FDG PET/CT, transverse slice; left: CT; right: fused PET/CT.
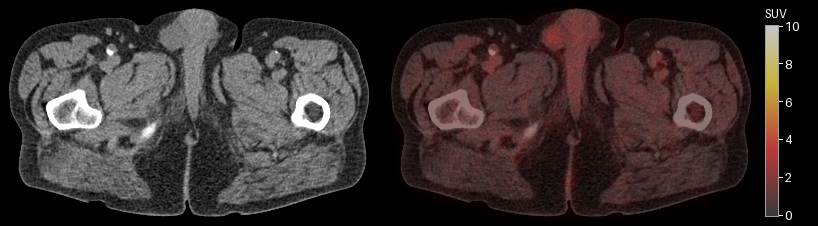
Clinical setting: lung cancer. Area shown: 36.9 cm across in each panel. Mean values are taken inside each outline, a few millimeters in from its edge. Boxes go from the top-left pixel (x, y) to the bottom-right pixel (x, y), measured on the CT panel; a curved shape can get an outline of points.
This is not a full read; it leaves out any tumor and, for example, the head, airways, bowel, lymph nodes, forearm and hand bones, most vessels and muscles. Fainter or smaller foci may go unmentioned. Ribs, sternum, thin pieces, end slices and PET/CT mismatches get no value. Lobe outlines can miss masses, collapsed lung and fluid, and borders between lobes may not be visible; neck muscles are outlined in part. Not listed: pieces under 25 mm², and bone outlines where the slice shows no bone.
Pelvis.
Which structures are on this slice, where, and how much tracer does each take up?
[{"structure": "left gluteus maximus", "location": "(223, 145) to (339, 201)", "uptake": "SUVmean 0.6"}, {"structure": "right gluteus maximus", "location": "(43, 142) to (147, 197)", "uptake": "SUVmean 0.6"}, {"structure": "right iliopsoas", "location": "(81, 79) to (91, 93)"}, {"structure": "right ischium", "location": "(141, 124) to (154, 137)"}, {"structure": "left femur", "location": "(290, 93) to (330, 130)", "uptake": "SUVmean 0.9"}, {"structure": "right femur", "location": "(46, 89) to (101, 129)", "uptake": "SUVmean 1.0"}]